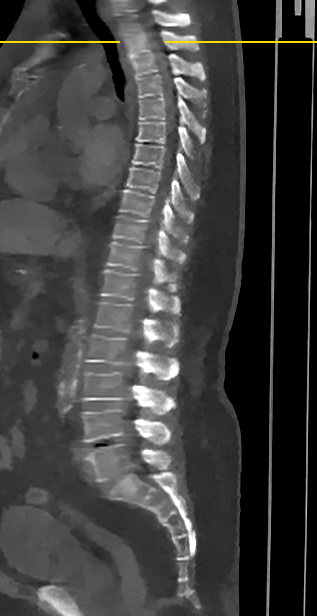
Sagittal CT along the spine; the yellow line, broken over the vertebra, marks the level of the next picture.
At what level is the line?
Level: T2.
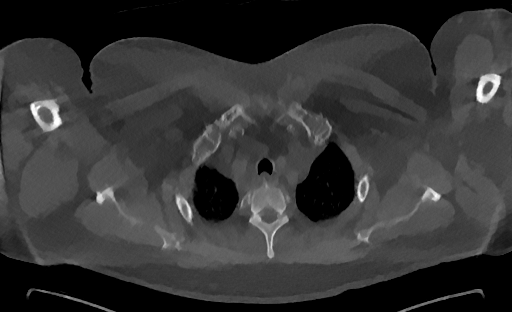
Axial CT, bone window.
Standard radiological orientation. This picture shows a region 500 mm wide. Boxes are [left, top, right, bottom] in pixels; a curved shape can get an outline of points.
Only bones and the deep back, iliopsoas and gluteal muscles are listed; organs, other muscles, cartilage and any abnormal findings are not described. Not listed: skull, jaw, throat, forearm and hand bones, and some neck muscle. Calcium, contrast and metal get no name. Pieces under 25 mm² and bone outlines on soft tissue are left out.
[{"structure": "T2 vertebra", "location": "[250, 185, 286, 214] and outline 252,217 267,225 279,218 287,217 287,222 281,225 272,237 274,256 267,256 264,232 250,224 249,220"}, {"structure": "left 1st rib", "location": "[308, 115, 331, 143]"}, {"structure": "left 2nd rib", "location": "[357, 173, 368, 202]"}, {"structure": "right 1st rib", "location": "[192, 120, 220, 165]"}, {"structure": "right 2nd rib", "location": "[175, 193, 191, 223] and [240, 195, 248, 207]"}, {"structure": "right clavicle", "location": "[230, 123, 238, 133]"}, {"structure": "left humerus", "location": "[476, 69, 501, 102]"}, {"structure": "right humerus", "location": "[29, 97, 60, 131]"}, {"structure": "left scapula", "location": "outline 425,186 435,189 440,194 440,201 425,202 404,221 376,228 370,234 369,242 358,236 359,232 366,231 376,223 389,223 412,212 421,201"}, {"structure": "right scapula", "location": "outline 106,186 112,186 115,201 127,215 139,223 153,224 155,228 174,235 180,245 178,248 161,247 154,230 138,228 120,216 112,204 98,204 96,192"}, {"structure": "left deep back muscles", "location": "[275, 229, 305, 257]"}, {"structure": "right deep back muscles", "location": "[231, 227, 265, 257]"}]